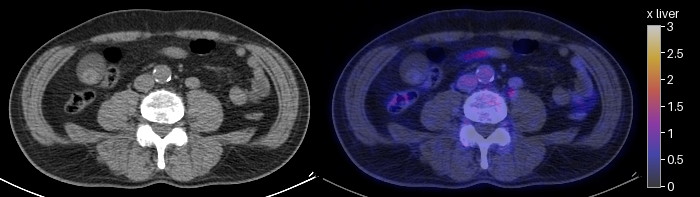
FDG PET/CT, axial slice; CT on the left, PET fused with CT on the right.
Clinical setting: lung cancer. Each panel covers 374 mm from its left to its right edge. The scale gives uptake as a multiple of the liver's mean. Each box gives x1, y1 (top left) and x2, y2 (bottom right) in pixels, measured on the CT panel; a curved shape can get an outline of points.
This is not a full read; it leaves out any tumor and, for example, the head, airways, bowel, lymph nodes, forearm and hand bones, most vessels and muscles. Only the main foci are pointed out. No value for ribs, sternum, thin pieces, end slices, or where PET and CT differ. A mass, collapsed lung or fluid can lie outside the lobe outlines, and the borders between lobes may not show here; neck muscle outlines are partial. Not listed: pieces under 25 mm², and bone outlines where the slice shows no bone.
The slice passes through the abdomen.
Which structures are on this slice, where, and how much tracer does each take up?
Outlined structures:
- Gallbladder: x1=88 y1=56 x2=94 y2=59
- Aorta: x1=152 y1=65 x2=171 y2=82; mean uptake 0.8 times the liver's
- Inferior vena cava: x1=134 y1=74 x2=153 y2=91; mean uptake 0.8 times the liver's
- Left deep back muscles: x1=167 y1=139 x2=220 y2=179; mean uptake 0.3 times the liver's
- Right deep back muscles: x1=99 y1=137 x2=155 y2=178; mean uptake 0.3 times the liver's
- Left psoas: x1=187 y1=90 x2=220 y2=129; mean uptake 0.3 times the liver's
- Right psoas: x1=99 y1=90 x2=137 y2=128; mean uptake 0.3 times the liver's
- Vertebrae (parts of two levels): x1=141 y1=90 x2=183 y2=123 and x1=137 y1=127 x2=147 y2=142 and outline 147,128 160,139 176,130 183,141 181,144 170,141 165,145 162,168 158,166 158,150 155,143 150,139 141,143 142,134 and x1=176 y1=130 x2=185 y2=142; mean uptake 0.7 times the liver's